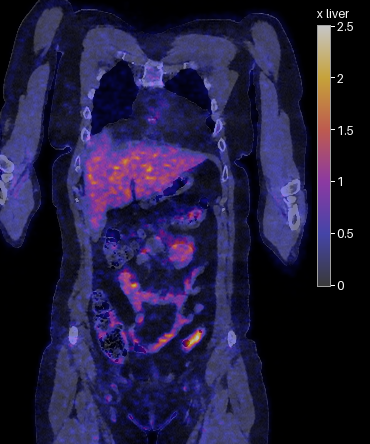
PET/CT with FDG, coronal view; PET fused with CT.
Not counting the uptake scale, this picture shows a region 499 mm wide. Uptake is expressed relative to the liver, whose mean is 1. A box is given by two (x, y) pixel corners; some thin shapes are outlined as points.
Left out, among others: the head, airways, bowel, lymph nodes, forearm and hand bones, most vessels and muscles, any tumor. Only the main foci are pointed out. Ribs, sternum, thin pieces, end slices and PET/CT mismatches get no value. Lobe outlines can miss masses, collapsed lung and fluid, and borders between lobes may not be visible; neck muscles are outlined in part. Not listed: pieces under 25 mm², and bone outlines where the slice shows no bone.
The plane lies in the front part of the trunk.
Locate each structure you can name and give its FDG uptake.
Liver, (80, 126)-(206, 242), here 1.0 times the whole liver's mean. Right middle lobe (91, 89)-(135, 130): mean uptake 0.2 times the liver's. Left upper lobe (166, 68)-(210, 110) and (207, 119)-(214, 129): mean uptake 0.1 times the liver's. Right upper lobe (99, 60)-(137, 92): mean uptake 0.2 times the liver's. The stomach is at outline (183, 171) (188, 171) (193, 175) (191, 185) (172, 197) (149, 204) (145, 208) (141, 207) (141, 198) (147, 194) (153, 194) (157, 190) (169, 188) (175, 182) (177, 175), mean uptake 0.5 times the liver's. The left iliopsoas is at (207, 344)-(218, 383), mean uptake 0.2 times the liver's. Right iliopsoas at (80, 346)-(93, 378). The left ilium is at (227, 331)-(235, 345). The right ilium is at (68, 326)-(76, 343). Left humerus, (281, 178)-(299, 195), mean uptake 0.3 times the liver's. Right humerus (0, 153)-(13, 172): mean uptake 0.3 times the liver's. Sternum: (142, 61)-(162, 85). Right ribs at (96, 71)-(104, 79) and (88, 89)-(93, 98) and (83, 106)-(90, 119) and (82, 129)-(89, 142) and (74, 156)-(79, 170). Left ribs at (204, 79)-(209, 89) and (211, 99)-(215, 112) and (212, 120)-(221, 135) and (218, 139)-(224, 150) and (222, 166)-(227, 180).
There is increased uptake outside the named organs at (188, 334)-(198, 344) (peak above 2.5 times the liver's mean, the top of the scale).